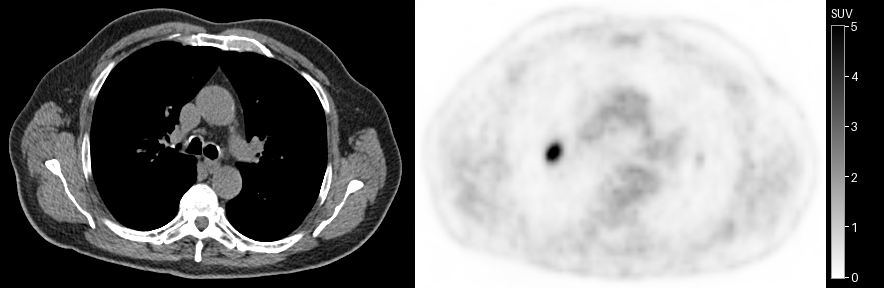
18F-FDG PET/CT, transverse slice; left: CT; right: PET, darker meaning more uptake.
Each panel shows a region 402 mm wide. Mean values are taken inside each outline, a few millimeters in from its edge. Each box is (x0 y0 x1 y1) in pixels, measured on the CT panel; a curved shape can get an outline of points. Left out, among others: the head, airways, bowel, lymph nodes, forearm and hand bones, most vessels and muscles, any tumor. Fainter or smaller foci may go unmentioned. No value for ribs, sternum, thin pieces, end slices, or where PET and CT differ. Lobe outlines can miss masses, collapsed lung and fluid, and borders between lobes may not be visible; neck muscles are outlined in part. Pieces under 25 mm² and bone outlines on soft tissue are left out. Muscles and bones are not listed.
The slice passes through the chest.
| Structure | Location | Uptake |
|---|---|---|
| left lower lobe | (226 170 319 240) | SUVmean 0.3 |
| right lower lobe | (98 163 196 229) | SUVmean 0.3 |
| left upper lobe | (220 52 325 185) | SUVmean 0.4 |
| right upper lobe | (91 43 219 185) | SUVmean 0.4 |
| aorta | (197 86 234 125) and (212 166 242 199) | SUVmean 1.6 |
| pulmonary artery | (231 138 242 151) | - |
A focus of increased uptake lies in the right lung field, in or next to the right upper lobe, at (131 143 146 161); peak above SUV 5, the top of the scale.